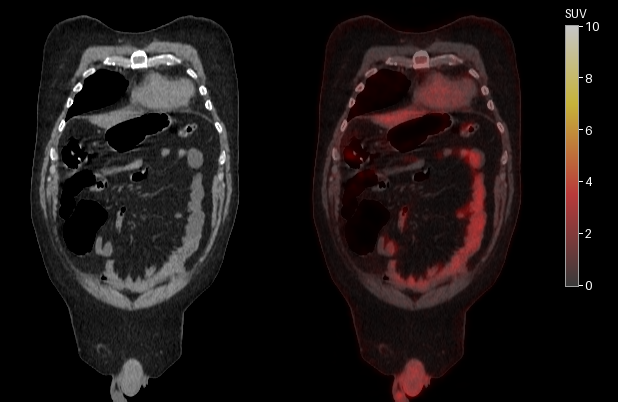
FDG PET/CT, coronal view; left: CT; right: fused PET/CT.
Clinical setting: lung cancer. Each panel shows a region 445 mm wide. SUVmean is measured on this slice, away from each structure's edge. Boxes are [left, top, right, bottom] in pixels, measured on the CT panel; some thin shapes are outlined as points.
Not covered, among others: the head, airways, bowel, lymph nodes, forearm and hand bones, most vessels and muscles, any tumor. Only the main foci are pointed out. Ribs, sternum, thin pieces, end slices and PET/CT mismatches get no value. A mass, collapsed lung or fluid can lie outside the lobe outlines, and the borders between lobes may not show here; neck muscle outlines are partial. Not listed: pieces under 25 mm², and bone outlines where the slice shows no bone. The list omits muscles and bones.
The plane lies in the front part of the trunk.
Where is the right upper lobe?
At [89, 72, 118, 78].
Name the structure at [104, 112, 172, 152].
Stomach, SUVmean about 0.4.
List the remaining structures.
Right middle lobe: [66, 77, 126, 118]; SUVmean about 0.5
Right ventricle: [132, 74, 184, 108]; SUVmean about 1.7
Liver: [90, 111, 140, 127]; SUVmean about 2.3
Myocardium: [177, 81, 192, 99]